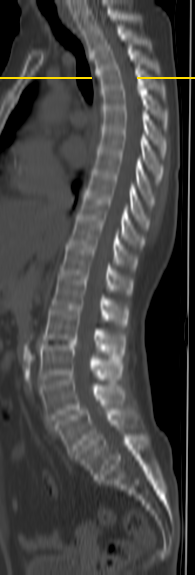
The yellow line on this side view shows where the following axial slice lies.
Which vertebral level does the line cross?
Level: T4.
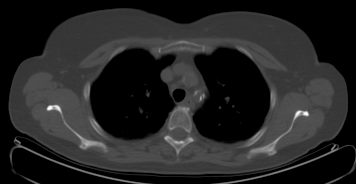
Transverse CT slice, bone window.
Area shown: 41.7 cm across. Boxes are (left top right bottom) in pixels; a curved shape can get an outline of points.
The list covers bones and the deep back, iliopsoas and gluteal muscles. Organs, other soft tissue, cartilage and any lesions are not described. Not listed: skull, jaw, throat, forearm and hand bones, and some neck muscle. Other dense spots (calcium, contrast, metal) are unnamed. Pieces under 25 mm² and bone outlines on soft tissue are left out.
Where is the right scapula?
Outline 52,104 57,104 61,108 66,123 73,130 86,138 103,142 107,147 106,150 96,145 81,148 78,137 64,123 60,113 56,110 47,110 47,107.
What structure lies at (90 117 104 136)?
Right 4th rib.
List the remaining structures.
Left 4th rib: (244 128 265 146)
Left scapula: outline 297,110 305,110 308,114 295,119 290,130 278,140 274,153 261,151 248,155 251,149 268,144 284,133 289,128
Right 2nd rib: (109 46 123 59)
Left deep back muscles: (182 144 204 157)
T4 vertebra: (168 107 191 132) and (164 136 193 153)
Sternum: (159 40 204 51)
Right 3rd rib: (84 83 89 101)
Right deep back muscles: (149 142 173 158)
Left 2nd rib: (239 47 251 58)
Left 3rd rib: (270 90 274 108)